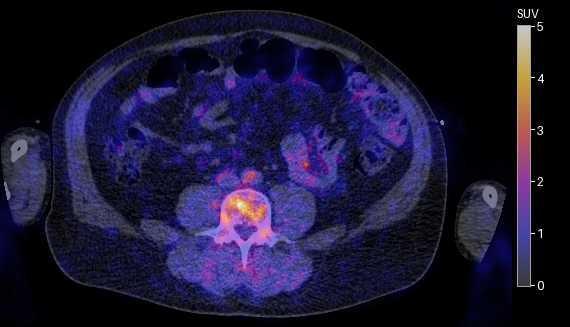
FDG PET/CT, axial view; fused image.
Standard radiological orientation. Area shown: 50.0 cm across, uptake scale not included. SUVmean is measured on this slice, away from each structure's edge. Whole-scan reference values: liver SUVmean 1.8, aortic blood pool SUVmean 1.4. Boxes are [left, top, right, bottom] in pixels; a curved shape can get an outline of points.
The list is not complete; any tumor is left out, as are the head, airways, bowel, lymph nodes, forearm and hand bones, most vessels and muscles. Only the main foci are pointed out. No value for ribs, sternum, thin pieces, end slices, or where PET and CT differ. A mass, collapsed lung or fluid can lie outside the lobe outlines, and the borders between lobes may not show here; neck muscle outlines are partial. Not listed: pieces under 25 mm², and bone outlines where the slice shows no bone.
Abdominal level.
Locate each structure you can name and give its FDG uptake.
Outlined structures:
- Aorta: [244, 173, 257, 181]
- Inferior vena cava: [217, 171, 239, 187]; SUVmean 1.1, below the liver
- Left deep back muscles: [251, 245, 310, 293]; SUVmean 1.1
- Right deep back muscles: [171, 242, 239, 292]; SUVmean 1.1
- Left psoas: [271, 186, 313, 235]; SUVmean 0.9
- Right psoas: [178, 185, 220, 229]; SUVmean 1.0
- Vertebra: outline 240,189 253,189 265,196 270,205 268,225 271,232 288,240 277,239 271,245 265,241 251,242 243,267 241,248 234,239 217,242 213,236 200,233 220,225 223,200; SUVmean 2.7